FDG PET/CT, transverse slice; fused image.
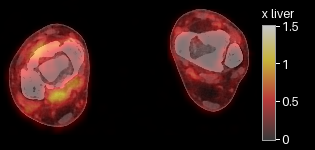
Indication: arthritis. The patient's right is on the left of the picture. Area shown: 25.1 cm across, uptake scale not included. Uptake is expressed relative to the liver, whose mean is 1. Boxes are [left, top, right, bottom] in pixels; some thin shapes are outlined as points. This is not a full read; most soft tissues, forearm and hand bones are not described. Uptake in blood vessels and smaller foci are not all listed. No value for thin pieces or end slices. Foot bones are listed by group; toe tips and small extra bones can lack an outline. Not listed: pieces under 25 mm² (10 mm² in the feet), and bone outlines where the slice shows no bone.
Ankle or foot level.
Anatomy and uptake:
- Left fibula: [225, 42, 242, 66]; mean uptake 0.1 times the liver's
- Right fibula: [21, 67, 46, 98]; mean uptake 0.2 times the liver's
- Left tibia: [176, 29, 235, 71]; mean uptake 0.2 times the liver's
- Right tibia: outline 70,38 83,50 80,68 63,88 47,91 44,82 71,74 67,56 61,51 45,52 38,59 37,71 28,68 28,58 42,45; mean uptake 0.3 times the liver's outside the focus
- Left tarsal bones: [191, 39, 210, 55]
- Right tarsal bones: [36, 52, 70, 81]; mean uptake 0.3 times the liver's
There is a focus of increased uptake in the right ankle or foot, next to the right tibia (peak uptake 1.1 times the liver's mean), at [49, 90, 66, 100]. Focal uptake at the edge of the right tibia, at [34, 44, 44, 54]: peak uptake 0.9 times the liver's mean. There is a focus of increased uptake in the right ankle or foot, next to the right tibia (peak uptake 0.9 times the liver's mean), at [68, 80, 77, 87]. Blood vessels and other physiologic uptake can look like this, as can disease.